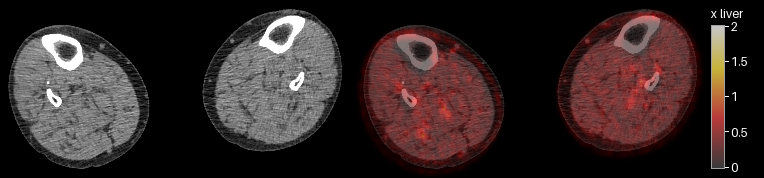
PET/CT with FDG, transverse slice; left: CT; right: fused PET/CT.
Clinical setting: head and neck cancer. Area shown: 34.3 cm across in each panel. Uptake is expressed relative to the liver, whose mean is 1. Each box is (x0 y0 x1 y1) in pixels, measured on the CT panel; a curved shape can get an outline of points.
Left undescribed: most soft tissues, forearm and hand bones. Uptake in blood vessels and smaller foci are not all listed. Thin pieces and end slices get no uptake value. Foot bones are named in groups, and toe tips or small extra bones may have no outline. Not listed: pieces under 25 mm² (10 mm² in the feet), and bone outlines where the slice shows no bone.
The slice passes through the lower legs.
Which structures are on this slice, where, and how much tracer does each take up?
The left fibula is at (289 72 303 90). The right fibula is at (46 89 61 107). The left tibia is at (259 15 304 54), mean uptake 0.1 times the liver's. Right tibia (41 34 82 71): mean uptake 0.1 times the liver's.